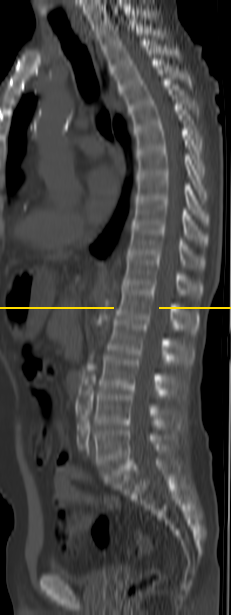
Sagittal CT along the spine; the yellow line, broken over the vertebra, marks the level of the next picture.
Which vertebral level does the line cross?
The slice is at L1.
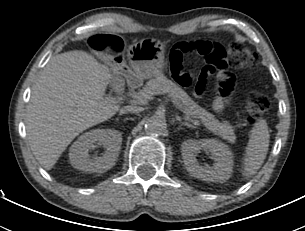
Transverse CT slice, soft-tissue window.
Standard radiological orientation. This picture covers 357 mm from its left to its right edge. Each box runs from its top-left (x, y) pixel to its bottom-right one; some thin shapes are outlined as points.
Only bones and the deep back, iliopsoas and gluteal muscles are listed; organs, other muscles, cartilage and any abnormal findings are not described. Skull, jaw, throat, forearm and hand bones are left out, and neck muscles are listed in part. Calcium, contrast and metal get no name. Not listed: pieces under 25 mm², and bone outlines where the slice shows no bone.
L1: (114, 137) to (179, 192). The left rib 8 is at (270, 65) to (278, 80). The left rib 9 is at (280, 100) to (285, 113). Left rib 10: (273, 139) to (280, 154). The left rib 11 is at (238, 182) to (251, 193). Left rib 12: (202, 195) to (216, 199). The right rib 8 is at (39, 51) to (50, 66). Right rib 9 at (24, 88) to (29, 101). Right rib 10 at (19, 123) to (24, 137). Right rib 11: (40, 169) to (50, 180). Right rib 12: (78, 189) to (93, 194). The left paraspinal muscles are at (149, 188) to (205, 213). Right paraspinal muscles: (78, 186) to (140, 210).